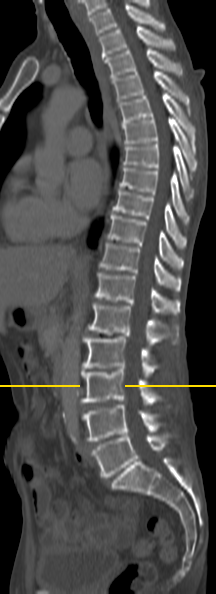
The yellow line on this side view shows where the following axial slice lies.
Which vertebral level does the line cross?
The line runs through the body of L3.
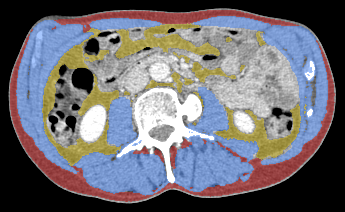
Axial CT, soft-tissue window, with three tissues tinted.
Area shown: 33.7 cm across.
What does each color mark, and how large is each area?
Red: subcutaneous fat, 67 cm²
Yellow: visceral fat, 64 cm²
Blue: skeletal muscle, 173 cm²